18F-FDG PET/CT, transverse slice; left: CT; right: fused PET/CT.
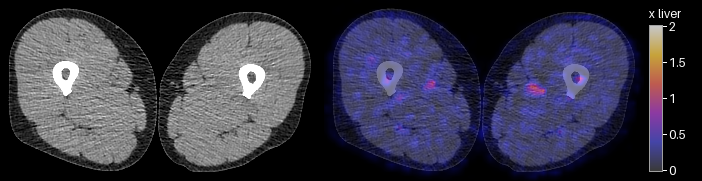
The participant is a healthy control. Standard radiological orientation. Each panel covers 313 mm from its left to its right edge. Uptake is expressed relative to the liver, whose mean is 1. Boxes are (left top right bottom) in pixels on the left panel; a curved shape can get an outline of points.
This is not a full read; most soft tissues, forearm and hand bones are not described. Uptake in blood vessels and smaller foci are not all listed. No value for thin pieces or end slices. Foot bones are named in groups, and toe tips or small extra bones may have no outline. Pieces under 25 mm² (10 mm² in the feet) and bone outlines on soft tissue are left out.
The slice passes through the thighs.
The left femur is at (238 63 264 97), about 0.3 x liver. Right femur (52 60 78 95): about 0.3 x liver.